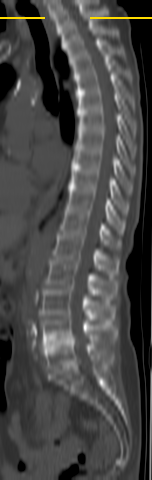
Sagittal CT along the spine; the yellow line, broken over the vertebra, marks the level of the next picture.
The line runs through the body of T1.
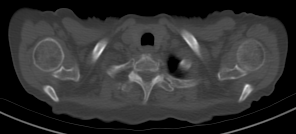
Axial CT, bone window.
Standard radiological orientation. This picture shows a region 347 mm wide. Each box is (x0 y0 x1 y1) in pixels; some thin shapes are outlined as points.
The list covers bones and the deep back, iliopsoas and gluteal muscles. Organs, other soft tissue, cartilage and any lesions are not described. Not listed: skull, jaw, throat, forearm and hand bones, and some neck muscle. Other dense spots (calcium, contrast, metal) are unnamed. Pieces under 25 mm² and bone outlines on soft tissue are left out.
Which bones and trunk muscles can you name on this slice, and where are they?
T1 vertebra: outline 143,56 149,57 158,67 155,71 138,70 135,73 146,83 156,82 145,103 142,87 137,82 130,81 128,76 135,63. Part of T2 at (153 75 172 91) and (121 81 130 91). Left 1st rib: (179 58 190 69). Left 2nd rib: (164 73 196 87). Right 1st rib: (106 63 129 76). The left clavicle is at (181 30 199 54). The right clavicle is at (92 40 106 60). Left humerus at (236 39 264 72). Right humerus: (33 38 63 72). Left scapula at (218 63 248 79) and (239 84 252 101). The right scapula is at (51 65 79 80) and (44 85 57 101). Left deep back muscles: (151 88 171 103). Right deep back muscles at (121 86 142 102).